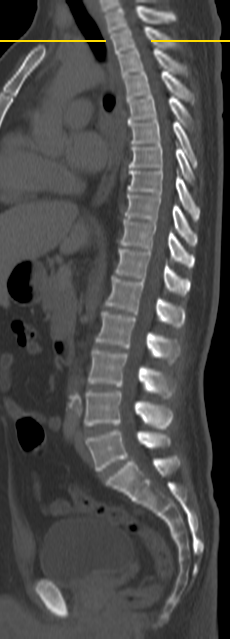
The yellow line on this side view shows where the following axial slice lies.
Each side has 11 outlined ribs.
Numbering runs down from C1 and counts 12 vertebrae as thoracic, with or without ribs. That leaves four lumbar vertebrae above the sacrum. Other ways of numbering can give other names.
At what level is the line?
Level: T2.
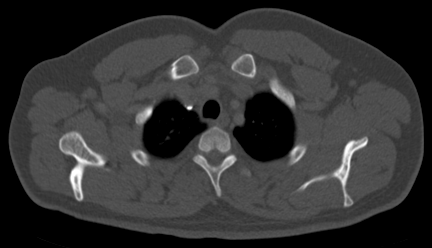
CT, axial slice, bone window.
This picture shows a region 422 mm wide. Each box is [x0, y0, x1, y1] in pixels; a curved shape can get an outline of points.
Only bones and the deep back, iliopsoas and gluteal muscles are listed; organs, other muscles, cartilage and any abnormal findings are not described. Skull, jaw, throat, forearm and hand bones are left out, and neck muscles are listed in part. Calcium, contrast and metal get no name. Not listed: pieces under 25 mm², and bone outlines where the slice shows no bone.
| Structure | Location |
|---|---|
| T2 vertebra | [199, 127, 230, 151] and outline 194,156 204,158 214,167 229,156 236,159 219,175 219,195 206,170 192,160 |
| part of T3 | [242, 170, 248, 175] |
| left 1st rib | [271, 79, 294, 109] |
| left 2nd rib | [289, 145, 305, 164] |
| right 1st rib | [135, 107, 151, 124] |
| right 2nd rib | [131, 150, 148, 164] |
| left clavicle | [232, 54, 256, 77] |
| right clavicle | [167, 55, 198, 79] |
| left scapula | outline 361,137 366,137 367,143 352,156 346,184 352,200 350,205 344,205 341,186 333,178 314,181 300,190 310,179 329,172 339,163 348,140 |
| right scapula | [58, 131, 106, 200] |
| left deep back muscles | [222, 170, 258, 200] |
| right deep back muscles | [174, 167, 210, 200] |